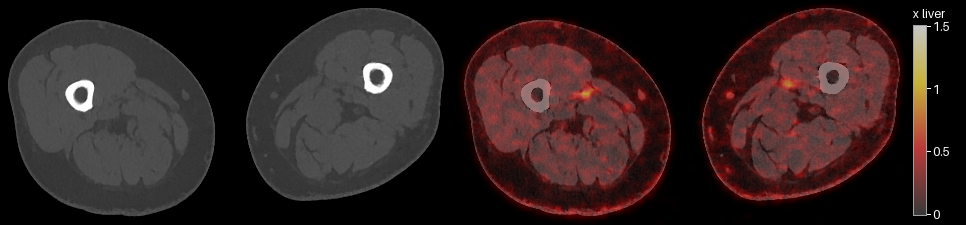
18F-FDG PET/CT, axial view (bone window); CT on the left, PET fused with CT on the right.
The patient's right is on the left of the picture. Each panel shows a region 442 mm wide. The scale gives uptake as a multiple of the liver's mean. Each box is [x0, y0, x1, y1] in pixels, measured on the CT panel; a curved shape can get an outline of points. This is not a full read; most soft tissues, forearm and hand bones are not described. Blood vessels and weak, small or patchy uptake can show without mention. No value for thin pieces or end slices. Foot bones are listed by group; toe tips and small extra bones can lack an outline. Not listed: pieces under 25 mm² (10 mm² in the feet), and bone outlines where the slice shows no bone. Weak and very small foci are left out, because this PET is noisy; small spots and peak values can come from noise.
The slice passes through the thighs.
Left femur [362, 61, 393, 94]: mean uptake 0.1 times the liver's. The right femur is at [64, 78, 94, 111], mean uptake 0.1 times the liver's.